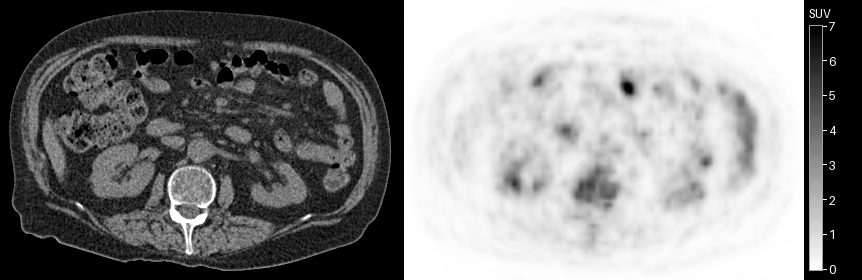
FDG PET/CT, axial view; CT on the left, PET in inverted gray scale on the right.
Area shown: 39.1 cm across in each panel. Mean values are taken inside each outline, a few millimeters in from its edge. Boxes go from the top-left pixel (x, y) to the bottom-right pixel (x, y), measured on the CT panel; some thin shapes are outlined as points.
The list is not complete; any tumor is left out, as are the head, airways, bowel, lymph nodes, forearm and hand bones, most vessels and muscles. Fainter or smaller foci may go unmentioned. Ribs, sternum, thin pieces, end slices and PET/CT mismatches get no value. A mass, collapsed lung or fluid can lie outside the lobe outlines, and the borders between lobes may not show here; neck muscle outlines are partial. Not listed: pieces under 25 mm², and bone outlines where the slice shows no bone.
Abdomen.
The left kidney is at (251, 161) to (305, 206), SUVmean about 2.1. The right kidney is at (91, 144) to (153, 197), SUVmean about 2.4. Liver at (43, 118) to (65, 180). Aorta, (188, 138) to (213, 162), SUVmean about 1.8. The inferior vena cava is at (162, 136) to (184, 148). The left deep back muscles are at (195, 224) to (262, 254), SUVmean about 0.7. The right deep back muscles are at (112, 221) to (182, 249), SUVmean about 0.8. The left psoas is at (220, 178) to (231, 206). Right psoas at (149, 176) to (162, 203). Vertebra (167, 166) to (215, 207) and outline (170, 209) (186, 220) (194, 220) (199, 215) (205, 215) (203, 222) (195, 225) (189, 235) (191, 241) (189, 254) (186, 253) (183, 226) (170, 217): SUVmean about 3.8.
On PET there is increased uptake at (299, 159) to (304, 164), in or next to the left kidney (peak SUV 5.0 in this picture). On PET there is increased uptake at (104, 176) to (114, 189), in or next to the right kidney (peak SUV 5.9 in this picture).
Further areas of uptake in the abdomen or pelvis: (217, 80) to (230, 95) and (158, 128) to (165, 132); highest among them: peak over SUV 7, where the scale ends.